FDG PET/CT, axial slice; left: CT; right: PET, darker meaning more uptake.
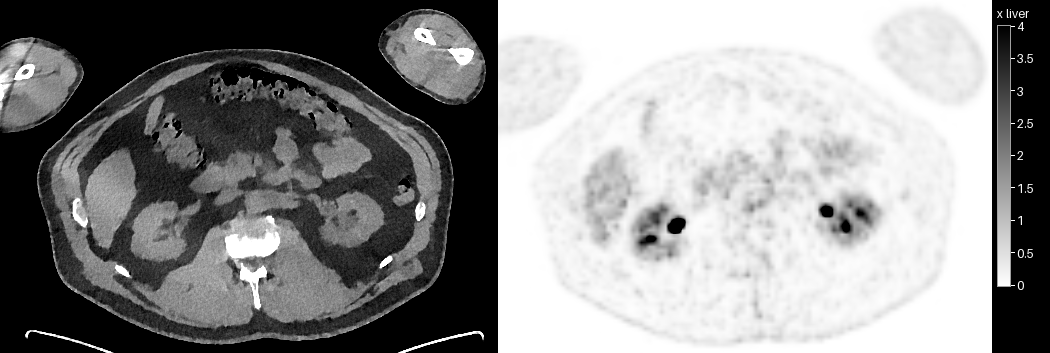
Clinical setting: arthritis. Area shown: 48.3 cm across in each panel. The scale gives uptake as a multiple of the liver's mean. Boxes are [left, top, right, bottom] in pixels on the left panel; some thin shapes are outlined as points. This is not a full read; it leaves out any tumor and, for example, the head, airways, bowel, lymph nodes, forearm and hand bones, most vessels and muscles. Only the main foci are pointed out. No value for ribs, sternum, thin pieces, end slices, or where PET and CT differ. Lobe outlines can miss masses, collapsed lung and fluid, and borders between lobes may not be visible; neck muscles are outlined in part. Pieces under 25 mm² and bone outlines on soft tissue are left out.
Abdomen.
| Structure | Location | Uptake |
|---|---|---|
| left kidney | [321, 193, 383, 246] | about 1.7 x liver |
| right kidney | [130, 201, 185, 260] | about 1.9 x liver |
| liver | [84, 149, 134, 247] | here 1.0 times the whole liver's mean |
| pancreas | [210, 161, 251, 185] | about 0.8 x liver |
| aorta | [244, 192, 264, 212] | about 1.1 x liver |
| IVC | [216, 189, 238, 203] | - |
| left paraspinal muscles | [261, 271, 347, 318] | about 0.2 x liver |
| right paraspinal muscles | [160, 280, 250, 323] | about 0.2 x liver |
| left psoas muscle | [278, 222, 307, 259] | about 0.3 x liver |
| right psoas muscle | [198, 230, 225, 269] | about 0.2 x liver |
| vertebra | [227, 239, 278, 258] and outline 262,267 266,270 266,275 258,279 260,307 256,307 252,288 248,281 239,278 239,273 241,270 255,273 | - |
| right ribs | [74, 200, 86, 227] and [115, 267, 128, 276] | - |
| left ribs | [415, 203, 424, 219] and [380, 256, 391, 267] | - |
Increased uptake in or close to the left kidney lies at [321, 203, 335, 217], [334, 212, 354, 234] and [348, 200, 373, 223]; brightest of these: peak above the display maximum of 4 x liver. Increased uptake in or close to the right kidney lies at [139, 233, 159, 248], [141, 206, 168, 232] and [169, 216, 187, 233]; highest among them: peak above the display maximum of 4 x liver.